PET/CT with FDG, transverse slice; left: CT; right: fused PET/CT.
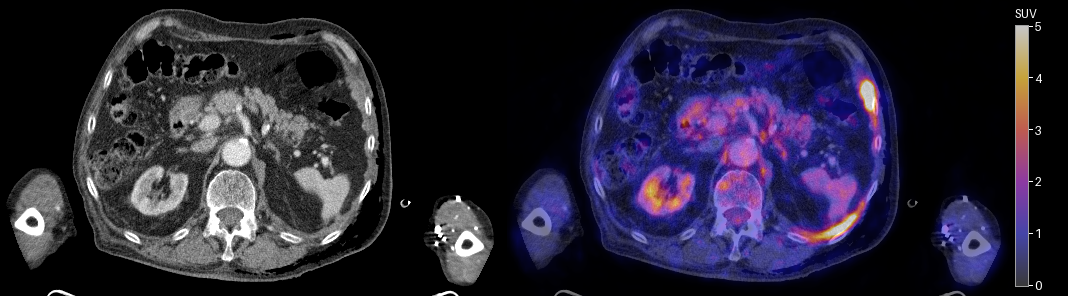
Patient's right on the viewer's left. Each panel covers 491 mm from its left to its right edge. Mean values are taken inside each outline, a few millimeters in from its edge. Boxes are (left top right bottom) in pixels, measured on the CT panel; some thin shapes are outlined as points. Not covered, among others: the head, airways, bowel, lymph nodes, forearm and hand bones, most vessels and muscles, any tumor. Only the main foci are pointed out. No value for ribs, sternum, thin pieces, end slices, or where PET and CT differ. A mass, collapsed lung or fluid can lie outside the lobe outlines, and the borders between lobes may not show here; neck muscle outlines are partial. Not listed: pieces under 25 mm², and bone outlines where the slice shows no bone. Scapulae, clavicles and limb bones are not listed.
Abdomen.
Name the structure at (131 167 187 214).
Right kidney, mean SUV 2.8.
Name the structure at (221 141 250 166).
Aorta, mean SUV 1.9.
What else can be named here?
IVC: (191 138 216 151)
Left paraspinal muscles: (238 235 299 266); mean SUV 0.8
Portal or splenic vein: (198 115 219 131) and (321 156 330 166); mean SUV 1.8
Right ribs: (104 72 111 86) and (87 116 94 132) and (87 179 97 198) and (174 229 188 239) and (125 232 139 243)
Spleen: (294 167 350 217); mean SUV 1.9
Left adrenal: (268 144 279 160)
Left ribs: (366 98 370 114) and (368 136 373 151) and (358 181 370 202) and (321 232 339 243) and (280 232 299 242)
Vertebrae (parts of two levels): (203 170 256 240) and outline 217,226 229,233 235,229 240,230 241,227 247,232 245,237 237,234 231,238 233,257 230,260 221,259 226,249 226,241 219,235 212,234 212,230; mean SUV 1.8
Pancreas: outline 252,89 259,89 264,96 273,98 278,109 307,119 310,125 303,137 295,140 290,132 284,135 275,131 268,116 246,98 246,90 and (206 90 243 114); mean SUV 1.7
Right paraspinal muscles: (154 233 219 262); mean SUV 0.8
There is increased uptake at (353 81 367 110) and (315 214 349 237) (highest among them: peak above the display maximum of SUV 5).